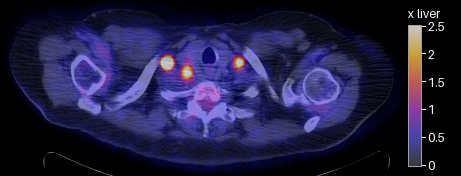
18F-FDG PET/CT, axial slice; fused image.
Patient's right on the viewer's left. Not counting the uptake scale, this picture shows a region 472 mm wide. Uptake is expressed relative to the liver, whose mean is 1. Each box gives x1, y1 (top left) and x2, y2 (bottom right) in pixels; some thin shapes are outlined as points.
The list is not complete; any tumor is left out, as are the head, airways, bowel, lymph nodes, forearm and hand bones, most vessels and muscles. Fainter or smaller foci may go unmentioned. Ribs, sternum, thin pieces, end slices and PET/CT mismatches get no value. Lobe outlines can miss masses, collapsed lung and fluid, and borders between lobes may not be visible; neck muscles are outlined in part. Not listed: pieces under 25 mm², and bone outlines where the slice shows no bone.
Level of the thoracic inlet.
On this slice:
Left thyroid lobe: x1=220 y1=56 x2=227 y2=66
Right thyroid lobe: x1=188 y1=52 x2=199 y2=72
Left deep back muscles: x1=211 y1=119 x2=230 y2=136; mean uptake 0.5 times the liver's
Right deep back muscles: x1=178 y1=116 x2=200 y2=134; mean uptake 0.5 times the liver's
Left clavicle: x1=245 y1=50 x2=266 y2=79 and x1=269 y1=86 x2=277 y2=98
Right clavicle: outline 153,60 155,66 143,91 118,108 107,108 105,104 114,95 135,84; mean uptake 0.5 times the liver's
Left humerus: x1=303 y1=68 x2=339 y2=104; mean uptake 0.4 times the liver's
Right humerus: x1=71 y1=54 x2=105 y2=94; mean uptake 0.5 times the liver's
Left scapula: x1=283 y1=81 x2=309 y2=105 and x1=305 y1=116 x2=320 y2=130
Right scapula: x1=78 y1=94 x2=100 y2=113
Vertebrae (parts of three levels): x1=197 y1=81 x2=213 y2=88 and x1=189 y1=87 x2=219 y2=105 and x1=177 y1=106 x2=196 y2=118 and x1=214 y1=106 x2=233 y2=121 and outline 197,108 206,114 213,110 218,110 216,111 215,116 212,117 207,124 206,136 203,135 204,123 195,110
Right rib: x1=161 y1=91 x2=186 y2=100
Left ribs: x1=243 y1=88 x2=256 y2=97 and x1=237 y1=109 x2=251 y2=117
There is a focus of increased uptake in the lower neck, right of the midline (peak above 2.5 times the liver's mean, the top of the scale), at x1=160 y1=55 x2=174 y2=70. A focus of increased uptake lies in the lower neck, right of the midline, next to the right thyroid lobe, at x1=181 y1=64 x2=192 y2=79; peak above 2.5 times the liver's mean, the top of the scale. Focal uptake in the lower neck, left of the midline, next to the left clavicle, at x1=234 y1=56 x2=244 y2=68: peak above 2.5 times the liver's mean, the top of the scale.